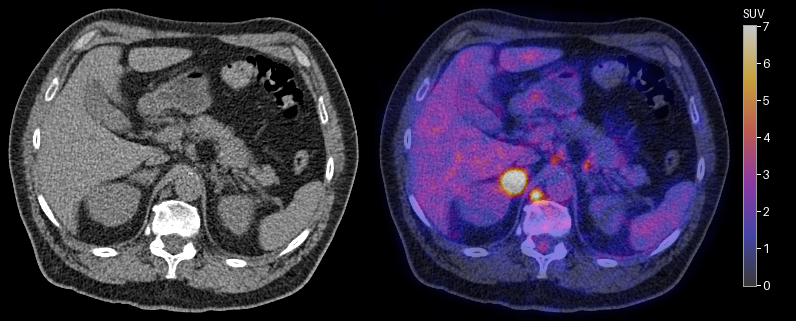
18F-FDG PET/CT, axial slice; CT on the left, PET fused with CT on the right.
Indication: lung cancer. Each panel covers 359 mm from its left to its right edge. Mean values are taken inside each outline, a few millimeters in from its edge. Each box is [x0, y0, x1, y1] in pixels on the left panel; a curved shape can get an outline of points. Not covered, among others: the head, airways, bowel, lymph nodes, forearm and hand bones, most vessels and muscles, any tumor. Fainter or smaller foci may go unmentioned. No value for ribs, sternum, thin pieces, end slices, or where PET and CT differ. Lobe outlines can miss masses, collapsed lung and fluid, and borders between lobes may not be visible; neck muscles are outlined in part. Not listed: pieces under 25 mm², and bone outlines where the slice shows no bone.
Abdomen.
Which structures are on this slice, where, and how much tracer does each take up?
Outlined structures:
Left adrenal gland: [211, 171, 232, 193]
Right adrenal gland: [149, 168, 158, 174]
Gallbladder: [85, 82, 127, 128]; SUVmean 2.1
Left kidney: [219, 195, 250, 233]
Right kidney: [88, 183, 139, 225]; SUVmean 2.1
Liver: [39, 45, 161, 233] and [128, 46, 192, 71]; SUVmean 2.4
Pancreas: outline 200,115 207,115 226,126 234,137 241,140 247,154 244,167 222,164 212,138 196,131 174,128 176,125 189,126 and [251, 166, 276, 185]; SUVmean 1.3
Spleen: [259, 182, 323, 250]; SUVmean 2.1
Stomach: [142, 66, 212, 114]; SUVmean 1.7
Aorta: [174, 171, 201, 201]; SUVmean 2.0
Inferior vena cava: [147, 151, 169, 164]
Portal and splenic vein: [153, 128, 181, 141] and [243, 175, 283, 205]
Left deep back muscles: [179, 257, 255, 290]; SUVmean 0.8
Right deep back muscles: [90, 251, 166, 279]; SUVmean 0.7
Vertebrae (parts of two levels): [153, 200, 198, 234] and [151, 239, 162, 247] and [185, 245, 195, 251] and outline 151,248 162,249 171,256 182,252 193,252 193,256 180,259 173,269 173,278 168,278 170,265 162,256 154,255; SUVmean 2.5
Right ribs: [45, 81, 56, 101] and [33, 129, 39, 148] and [39, 197, 58, 225] and [94, 248, 118, 256]
Left ribs: [319, 99, 327, 124] and [327, 159, 332, 181] and [280, 231, 306, 255] and [227, 260, 244, 265]
On PET there is increased uptake at [128, 168, 156, 195], in or next to the right kidney (peak above SUV 7, the top of the scale).
There is a focus of increased uptake in the abdomen, near the midline, next to the spine (peak above SUV 7, the top of the scale), at [159, 188, 173, 202].
There is also increased uptake at [181, 157, 185, 162] (peak SUV 4.9 in this picture), outside the named organs.